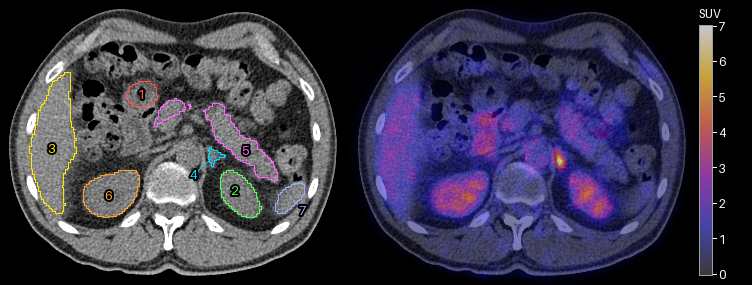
FDG PET/CT, axial slice; CT on the left, PET fused with CT on the right.
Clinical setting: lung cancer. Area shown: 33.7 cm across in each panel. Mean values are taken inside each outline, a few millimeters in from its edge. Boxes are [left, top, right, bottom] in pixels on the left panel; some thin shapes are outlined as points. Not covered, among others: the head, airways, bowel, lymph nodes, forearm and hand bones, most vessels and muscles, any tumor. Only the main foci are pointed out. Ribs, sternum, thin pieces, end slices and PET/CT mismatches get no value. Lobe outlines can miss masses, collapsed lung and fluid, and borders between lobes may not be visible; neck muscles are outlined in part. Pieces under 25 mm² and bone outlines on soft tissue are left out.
The slice passes through the abdomen.
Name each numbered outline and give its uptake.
1: stomach, SUVmean 0.7
2: left kidney, SUVmean 3.2
3: liver, SUVmean 1.9
4: left adrenal gland, no mean, as the focus overlaps it
5: pancreas, SUVmean 1.6
6: right kidney, SUVmean 3.0
7: spleen
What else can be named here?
Right adrenal gland: [137, 154, 147, 159]
Aorta: [175, 141, 200, 166]; SUVmean 1.7
Inferior vena cava: [141, 149, 153, 154]
Portal and splenic vein: [158, 115, 180, 129] and [188, 114, 202, 123]
Left deep back muscles: [175, 224, 259, 262]; SUVmean 0.6
Right deep back muscles: [84, 224, 160, 259]; SUVmean 0.6
Vertebrae (parts of two levels): [164, 163, 183, 170] and [155, 217, 181, 250]; SUVmean 0.7
Right ribs: [46, 63, 62, 82] and [28, 114, 34, 131] and [28, 175, 36, 197] and [121, 212, 139, 226] and [58, 221, 76, 233]
Left ribs: [300, 78, 313, 99] and [314, 123, 319, 139] and [309, 178, 317, 196] and [202, 216, 222, 231] and [272, 221, 288, 233]
Increased uptake in or close to the left kidney lies at [233, 189, 243, 198]; peak SUV 4.6 in this picture. Increased uptake in or close to the right kidney lies at [116, 193, 123, 200]; peak SUV 4.7 in this picture.
There is a focus of increased uptake over the left adrenal gland (peak above SUV 7, the top of the scale), at [206, 153, 215, 167].